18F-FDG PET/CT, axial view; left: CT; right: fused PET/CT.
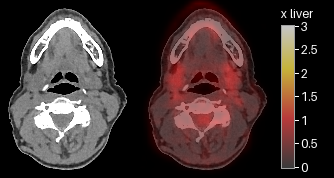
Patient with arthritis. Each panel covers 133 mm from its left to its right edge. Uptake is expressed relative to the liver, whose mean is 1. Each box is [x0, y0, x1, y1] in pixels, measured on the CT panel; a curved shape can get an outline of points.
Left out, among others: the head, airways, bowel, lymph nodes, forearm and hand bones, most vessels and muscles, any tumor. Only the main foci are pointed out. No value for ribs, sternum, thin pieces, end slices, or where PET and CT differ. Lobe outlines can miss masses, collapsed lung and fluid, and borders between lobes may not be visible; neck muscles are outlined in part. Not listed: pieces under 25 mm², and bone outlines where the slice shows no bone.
Level of the middle cervical spine.
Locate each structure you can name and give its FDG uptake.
Cervical vertebrae (parts of two levels) [50, 97, 86, 114] and [36, 105, 43, 110] and [73, 112, 89, 125] and [33, 112, 49, 127] and [40, 122, 49, 127] and [50, 125, 69, 139]: about 0.6 x liver.